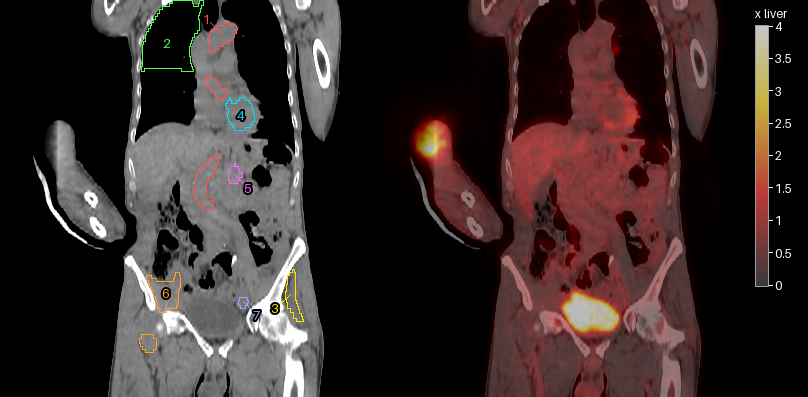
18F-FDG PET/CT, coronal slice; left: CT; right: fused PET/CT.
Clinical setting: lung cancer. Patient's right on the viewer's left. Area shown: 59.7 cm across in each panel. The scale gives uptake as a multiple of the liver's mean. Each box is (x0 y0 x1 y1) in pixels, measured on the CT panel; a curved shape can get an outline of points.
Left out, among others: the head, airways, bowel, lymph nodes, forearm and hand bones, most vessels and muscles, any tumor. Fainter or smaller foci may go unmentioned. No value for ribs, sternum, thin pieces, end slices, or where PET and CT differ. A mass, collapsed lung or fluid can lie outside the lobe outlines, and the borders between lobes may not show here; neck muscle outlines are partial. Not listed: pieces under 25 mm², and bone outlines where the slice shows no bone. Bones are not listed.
The plane lies in the middle of the trunk.
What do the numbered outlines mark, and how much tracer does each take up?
1: aorta, mean uptake 0.7 times the liver's
2: right upper lobe, mean uptake 0.2 times the liver's
3: left gluteus minimus, mean uptake 0.3 times the liver's
4: left ventricle, mean uptake 0.9 times the liver's
5: pancreas, mean uptake 0.9 times the liver's
6: right iliopsoas, mean uptake 0.5 times the liver's
7: left external iliac or femoral vein, mean uptake 0.8 times the liver's
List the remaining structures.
Urinary bladder: (188 300 241 337); peak above 4 times the liver's mean, the top of the scale
Gallbladder: (158 172 176 199)
Liver: (135 122 217 221); mean uptake on this slice 1.0 times the whole liver's mean
Left lower lobe: (252 78 294 149); mean uptake 0.2 times the liver's
Right lower lobe: (136 106 191 137); mean uptake 0.4 times the liver's
Right middle lobe: (139 69 196 121); mean uptake 0.2 times the liver's
Left upper lobe: (222 0 286 99); mean uptake 0.2 times the liver's
Stomach: (234 141 263 171); mean uptake 0.9 times the liver's
Myocardium: outline 242,94 251,94 252,97 255,97 261,118 255,130 251,130 250,133 231,133 225,127 226,116 234,131 246,131 255,121 252,103
Left atrium: (232 97 238 102)
Right atrium: (193 84 221 121); mean uptake 0.7 times the liver's
Left iliac artery: (226 238 237 268) and (245 291 248 296)
Right iliac artery: (198 250 216 262)
Right external iliac or femoral vein: (179 300 182 308)
Inferior vena cava: (192 116 209 137) and (191 178 194 193); mean uptake 0.6 times the liver's
Portal and splenic vein: (181 159 184 165)
Pulmonary artery: (213 50 235 74); mean uptake 0.7 times the liver's
Left gluteus medius: (296 256 315 321); mean uptake 0.3 times the liver's
Right gluteus medius: (125 284 128 299)
Right gluteus minimus: (130 272 140 305); mean uptake 0.4 times the liver's
Left iliopsoas: outline 229,225 238,225 244,234 252,262 260,275 264,275 265,272 275,272 283,263 268,293 265,294 263,299 258,299 257,302 252,302 250,299 246,284 241,277 and (277 350 284 362); mean uptake 0.4 times the liver's
Increased uptake in or close to the urinary bladder lies at (185 291 242 330); peak above 4 times the liver's mean, the top of the scale.
A focus of increased uptake lies at the level of the lower chest or upper abdomen, 26 cm right of the midline, at (40 125 67 158); peak above 4 times the liver's mean, the top of the scale.